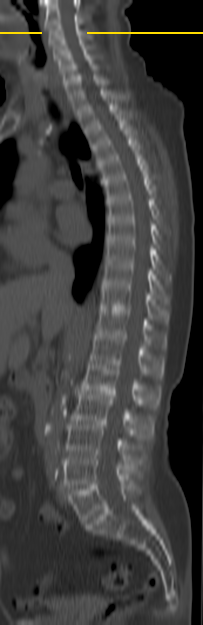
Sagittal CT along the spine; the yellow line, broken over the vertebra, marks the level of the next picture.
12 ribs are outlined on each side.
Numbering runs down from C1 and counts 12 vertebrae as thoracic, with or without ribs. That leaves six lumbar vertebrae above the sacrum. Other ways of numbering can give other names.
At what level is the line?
The slice is at C3.
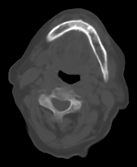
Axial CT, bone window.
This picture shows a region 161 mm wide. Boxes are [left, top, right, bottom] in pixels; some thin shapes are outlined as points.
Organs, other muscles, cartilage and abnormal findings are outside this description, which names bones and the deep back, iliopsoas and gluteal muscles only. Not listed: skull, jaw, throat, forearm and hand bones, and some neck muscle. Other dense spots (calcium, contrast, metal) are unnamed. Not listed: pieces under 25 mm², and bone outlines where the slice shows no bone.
C3 vertebra at [38, 87, 82, 122].